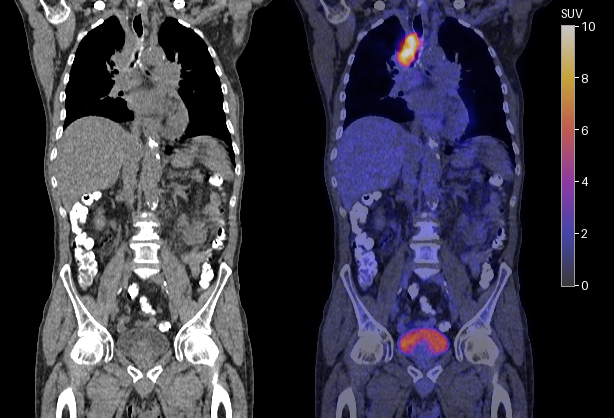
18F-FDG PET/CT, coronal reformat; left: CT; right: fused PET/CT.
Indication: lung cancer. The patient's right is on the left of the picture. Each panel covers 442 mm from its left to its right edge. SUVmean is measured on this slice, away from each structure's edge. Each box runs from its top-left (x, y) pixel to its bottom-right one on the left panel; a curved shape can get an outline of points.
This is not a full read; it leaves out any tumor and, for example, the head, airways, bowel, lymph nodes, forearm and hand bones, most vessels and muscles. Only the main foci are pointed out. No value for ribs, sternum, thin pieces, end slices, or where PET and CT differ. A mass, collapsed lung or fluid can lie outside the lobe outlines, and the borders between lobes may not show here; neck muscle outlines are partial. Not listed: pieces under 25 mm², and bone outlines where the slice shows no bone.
The plane lies in the middle of the trunk.
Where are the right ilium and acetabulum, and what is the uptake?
Outline (64, 264) (68, 266) (70, 284) (79, 301) (93, 320) (99, 326) (105, 328) (112, 339) (112, 357) (108, 361) (104, 361) (106, 355) (104, 348) (101, 350) (101, 347) (93, 340) (83, 340) (78, 335) (79, 324) (73, 302) (59, 275); SUVmean about 1.1.
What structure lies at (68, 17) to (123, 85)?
Right upper lobe, SUVmean about 0.4.
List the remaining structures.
Left gluteus medius: (224, 277) to (240, 344); SUVmean about 0.6
Right iliopsoas: outline (118, 249) (121, 249) (122, 253) (122, 267) (117, 293) (112, 300) (106, 320) (103, 325) (99, 325) (80, 301) (76, 291) (83, 296) (89, 296) (96, 300) (101, 276) and (75, 369) to (87, 383); SUVmean about 0.7
Right femur: (70, 337) to (102, 365) and (56, 384) to (75, 417); SUVmean about 0.4
Left pubic bone: (146, 366) to (161, 381); SUVmean about 1.3
Left atrium: (132, 90) to (167, 113); SUVmean about 1.3
Left ribs: (179, 21) to (188, 27) and (194, 30) to (202, 36) and (208, 47) to (214, 57) and (215, 67) to (220, 76) and (221, 84) to (226, 93) and (222, 103) to (227, 111) and (226, 120) to (232, 134) and (233, 142) to (237, 153) and (235, 165) to (239, 173) and (230, 197) to (234, 205)
Stomach: (171, 146) to (195, 166); SUVmean about 1.5
Inferior vena cava: (122, 120) to (140, 209); SUVmean about 1.3
Right ribs: (91, 21) to (102, 27) and (78, 32) to (86, 40) and (68, 54) to (73, 65) and (64, 75) to (67, 83) and (60, 92) to (64, 100) and (60, 111) to (65, 119) and (56, 127) to (61, 138) and (51, 148) to (55, 158) and (52, 176) to (55, 186) and (59, 208) to (64, 213)
Right middle lobe: (106, 84) to (112, 85)
Left iliac vein: (150, 274) to (162, 284) and (170, 304) to (178, 320); SUVmean about 1.4
Left femur: outline (193, 334) (209, 336) (217, 347) (218, 353) (215, 360) (217, 380) (221, 387) (224, 388) (229, 399) (231, 417) (211, 417) (213, 371) (210, 366) (191, 363) (186, 359) (184, 353) (185, 341); SUVmean about 0.4
Right iliac artery: (115, 281) to (125, 297)
Right kidney: (95, 210) to (103, 228)
Left gluteus minimus: (213, 296) to (229, 346); SUVmean about 0.7
Liver: (55, 116) to (126, 209) and (138, 146) to (142, 156); SUVmean about 1.7
Right pubic bone: (127, 366) to (142, 381); SUVmean about 1.0
Left clavicle: (174, 0) to (183, 8)
Vertebrae (parts of three levels): (132, 221) to (157, 239) and (130, 244) to (159, 261) and (135, 268) to (157, 276); SUVmean about 1.7
Right gluteus medius: (42, 281) to (63, 350); SUVmean about 0.6
Spleen: (195, 137) to (232, 179); SUVmean about 1.0
Left lower lobe: outline (186, 103) (188, 105) (211, 105) (212, 107) (221, 105) (224, 123) (229, 133) (232, 153) (234, 154) (232, 156) (234, 162) (229, 151) (231, 148) (222, 138) (217, 138) (210, 134) (199, 134) (198, 136) (189, 136) (180, 140) (181, 137) (186, 136) (188, 132) (186, 129) (191, 123); SUVmean about 0.4
Urinary bladder: (117, 328) to (168, 357); peak SUV 6.9 in this picture
Right iliac vein: (123, 257) to (131, 280) and (110, 302) to (117, 318); SUVmean about 1.3
Pancreas: (191, 172) to (202, 181)
Right clavicle: (94, 0) to (103, 10)
Right lower lobe: (63, 82) to (131, 128); SUVmean about 0.4
Left adrenal gland: (166, 171) to (182, 177)
Left upper lobe: (160, 19) to (221, 106); SUVmean about 0.4
Right humerus: (40, 0) to (68, 23); SUVmean about 0.5
Myocardium: (167, 107) to (187, 130); SUVmean about 1.6
Aorta: (141, 139) to (159, 209) and (144, 49) to (163, 63); SUVmean about 1.4
Right gluteus minimus: (61, 294) to (74, 338); SUVmean about 0.7
Left ilium and acetabulum: outline (221, 262) (225, 262) (230, 268) (230, 273) (218, 292) (218, 297) (210, 315) (208, 322) (210, 331) (207, 336) (193, 336) (187, 341) (187, 344) (182, 344) (180, 347) (182, 359) (177, 359) (174, 353) (175, 336) (179, 333) (180, 328) (190, 321) (207, 303) (208, 298) (216, 288); SUVmean about 1.0
Pulmonary artery: (155, 64) to (171, 80) and (115, 77) to (140, 89); SUVmean about 1.3
Left iliac artery: (163, 281) to (170, 299)
Left iliopsoas: outline (166, 247) (187, 277) (190, 297) (193, 300) (196, 300) (216, 281) (215, 288) (204, 302) (204, 305) (187, 321) (180, 320) (179, 313) (170, 297) (164, 275) (164, 249) and (202, 371) to (212, 383); SUVmean about 0.7
Increased uptake in the chest, right of the midline, next to the right upper lobe covers (115, 30) to (143, 66) (peak over SUV 10, where the scale ends). Focal uptake in the chest, near the midline, at (135, 73) to (138, 74): peak SUV 2.6 in this picture.